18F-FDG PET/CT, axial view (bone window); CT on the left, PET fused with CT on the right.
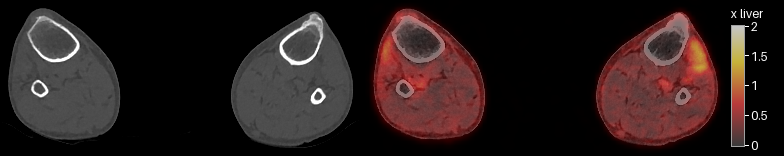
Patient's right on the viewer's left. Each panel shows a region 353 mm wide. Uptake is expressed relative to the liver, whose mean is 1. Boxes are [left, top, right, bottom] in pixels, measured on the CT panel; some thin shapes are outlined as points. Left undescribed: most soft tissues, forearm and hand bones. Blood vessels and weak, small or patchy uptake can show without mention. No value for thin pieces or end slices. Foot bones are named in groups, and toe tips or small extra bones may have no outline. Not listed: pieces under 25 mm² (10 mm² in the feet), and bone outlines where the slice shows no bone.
The slice passes through the lower legs.
| Structure | Location | Uptake |
|---|---|---|
| left fibula | [311, 87, 326, 104] | - |
| right fibula | [30, 79, 48, 97] | mean uptake 0.2 times the liver's |
| left tibia | [279, 13, 324, 66] | mean uptake 0.1 times the liver's |
| right tibia | [27, 15, 80, 63] | mean uptake 0.1 times the liver's |
Focal uptake in the left lower leg, next to the left tibia, at [325, 40, 342, 73]: peak uptake 1.3 times the liver's mean. Blood vessels and other physiologic uptake can look like this, as can disease.